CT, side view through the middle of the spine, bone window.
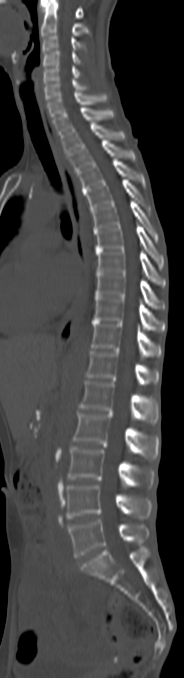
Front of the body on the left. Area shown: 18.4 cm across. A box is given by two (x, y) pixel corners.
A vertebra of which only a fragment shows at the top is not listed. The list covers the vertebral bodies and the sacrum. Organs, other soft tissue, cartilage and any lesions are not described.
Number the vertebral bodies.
C2: (41, 0)-(57, 35) (cut by the top edge). C3 at (42, 36)-(58, 50). C4 at (44, 53)-(58, 65). The C5 vertebra is at (44, 69)-(58, 80). C6 at (45, 84)-(60, 98). C7 at (49, 100)-(63, 113). T1 at (54, 116)-(68, 131). T2 at (62, 132)-(79, 149). The T3 vertebra is at (69, 149)-(91, 168). T4: (78, 168)-(100, 187). The T5 vertebra is at (87, 186)-(111, 206). T6: (94, 207)-(116, 227). The T7 vertebra is at (97, 228)-(123, 248). T8: (98, 252)-(124, 272). T9: (97, 276)-(124, 293). T10: (95, 298)-(123, 320). T11 at (92, 326)-(119, 347). T12 at (88, 352)-(116, 377). L1: (81, 381)-(114, 409). The L2 vertebra is at (75, 414)-(110, 442). L3 at (69, 449)-(104, 476). L4 at (67, 486)-(99, 515). The L5 vertebra is at (70, 522)-(104, 554). Sacrum and coccyx: (80, 549)-(171, 656).